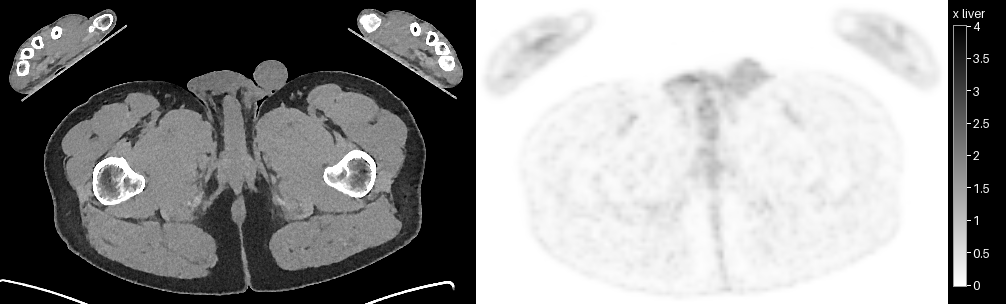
PET/CT with FDG, axial view; CT on the left, PET in inverted gray scale on the right.
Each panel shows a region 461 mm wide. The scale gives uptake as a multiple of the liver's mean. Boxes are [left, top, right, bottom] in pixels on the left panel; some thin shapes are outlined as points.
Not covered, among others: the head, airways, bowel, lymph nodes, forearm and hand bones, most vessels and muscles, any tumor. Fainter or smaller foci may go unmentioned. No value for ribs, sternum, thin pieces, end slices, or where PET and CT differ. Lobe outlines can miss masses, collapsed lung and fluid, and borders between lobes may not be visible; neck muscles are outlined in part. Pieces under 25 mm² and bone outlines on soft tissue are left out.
Level of the upper thighs, below the pelvic bones.
Anatomy and uptake:
Left gluteus maximus: [274, 202, 393, 268]; about 0.2 x liver
Right gluteus maximus: [86, 212, 213, 274]; about 0.2 x liver
Left femur: [324, 149, 377, 197]; about 0.2 x liver
Right femur: [92, 157, 143, 203]; about 0.2 x liver